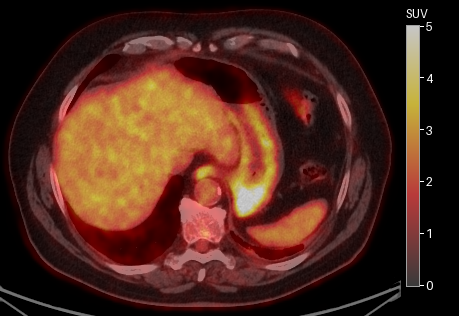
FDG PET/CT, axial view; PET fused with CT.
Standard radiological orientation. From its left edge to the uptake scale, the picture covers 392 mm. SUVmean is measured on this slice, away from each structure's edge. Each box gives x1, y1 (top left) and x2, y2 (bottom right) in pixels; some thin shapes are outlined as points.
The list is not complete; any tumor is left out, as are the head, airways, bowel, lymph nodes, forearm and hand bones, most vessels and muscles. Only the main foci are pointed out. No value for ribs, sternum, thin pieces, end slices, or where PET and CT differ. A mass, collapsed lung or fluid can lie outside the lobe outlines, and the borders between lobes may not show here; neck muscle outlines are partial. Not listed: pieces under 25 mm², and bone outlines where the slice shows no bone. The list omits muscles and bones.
Level of the lung bases and upper abdomen.
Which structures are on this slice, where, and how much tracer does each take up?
Structures:
Liver: x1=55 y1=62 x2=239 y2=229; mean SUV 2.8
Lower lobe of the left lung: x1=251 y1=245 x2=300 y2=258 and x1=232 y1=233 x2=248 y2=247
Lower lobe of the right lung: outline 174,176 179,176 182,181 177,199 179,224 171,243 157,257 137,264 112,260 92,246 75,226 69,207 83,224 97,230 133,230 148,220; mean SUV 0.9
Middle lobe of the right lung: x1=77 y1=56 x2=117 y2=93
Spleen: x1=246 y1=199 x2=327 y2=246; mean SUV 2.5
Stomach with its contents: x1=172 y1=54 x2=284 y2=215; mean SUV 2.1; in or next to it: peak above the display maximum of SUV 5
Aorta: x1=194 y1=179 x2=220 y2=203; mean SUV 2.3
IVC: x1=168 y1=150 x2=193 y2=172; mean SUV 2.2